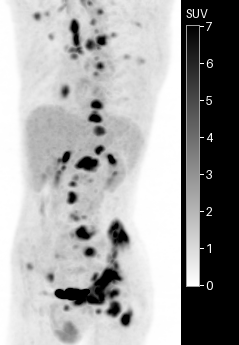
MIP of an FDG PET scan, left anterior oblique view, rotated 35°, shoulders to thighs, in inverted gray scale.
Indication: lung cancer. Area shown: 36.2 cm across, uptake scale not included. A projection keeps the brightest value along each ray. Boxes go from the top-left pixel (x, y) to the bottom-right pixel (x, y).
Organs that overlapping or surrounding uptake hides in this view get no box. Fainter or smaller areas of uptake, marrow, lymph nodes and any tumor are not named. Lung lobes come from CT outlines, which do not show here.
From top to bottom:
Liver: (24, 105) to (119, 194); projected value about SUV 2.0
Spleen: (100, 119) to (145, 171); projected value about SUV 1.6
Right kidney: (46, 142) to (81, 192); peak over SUV 7, where the scale ends
Left kidney: (94, 145) to (131, 194); peak over SUV 7, where the scale ends
Urinary bladder: (52, 278) to (109, 306); peak over SUV 7, where the scale ends
A focus of increased uptake lies over the spine, at (73, 155) to (99, 171); peak over SUV 7, where the scale ends. Focal uptake over the left femur, at (118, 311) to (133, 326): peak over SUV 7, where the scale ends. Increased uptake in the chest, right of the midline covers (67, 17) to (82, 47) (peak over SUV 7, where the scale ends). There is a focus of increased uptake over the spine (peak over SUV 7, where the scale ends), at (74, 226) to (94, 240). An area of increased uptake lies over the left hip bone, covering (107, 220) to (129, 248); peak over SUV 7, where the scale ends. An area of increased uptake lies over the left hip bone, covering (90, 262) to (122, 305); peak over SUV 7, where the scale ends.